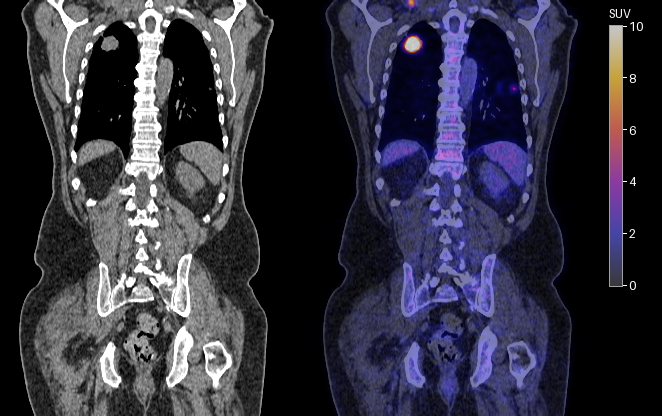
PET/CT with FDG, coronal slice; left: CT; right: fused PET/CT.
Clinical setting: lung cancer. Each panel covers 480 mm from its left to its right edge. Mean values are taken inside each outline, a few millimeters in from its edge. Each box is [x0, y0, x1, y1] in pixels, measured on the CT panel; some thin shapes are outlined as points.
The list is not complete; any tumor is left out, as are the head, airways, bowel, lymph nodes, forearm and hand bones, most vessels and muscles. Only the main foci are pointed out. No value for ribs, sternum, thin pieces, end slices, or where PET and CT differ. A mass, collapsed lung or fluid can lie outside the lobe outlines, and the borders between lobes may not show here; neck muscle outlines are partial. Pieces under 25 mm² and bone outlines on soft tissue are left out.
The plane lies in the back part of the trunk.
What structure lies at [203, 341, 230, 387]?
Left femur, SUVmean 1.1.
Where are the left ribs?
At [179, 9, 191, 16] and [163, 21, 168, 25] and [202, 30, 209, 40] and [160, 34, 163, 40] and [211, 49, 215, 57] and [213, 64, 218, 74] and [215, 79, 220, 89] and [217, 94, 222, 104] and [219, 112, 223, 125] and [223, 137, 226, 145] and [223, 165, 226, 175] and [159, 167, 161, 171] and [218, 193, 223, 201] and [202, 214, 207, 220].
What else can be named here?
Vertebrae (parts of 17 levels): [145, 0, 151, 6] and [166, 7, 172, 12] and [139, 9, 160, 20] and [139, 19, 144, 29] and [149, 19, 160, 36] and [142, 34, 147, 36] and [141, 37, 158, 53] and [141, 52, 157, 68] and [139, 67, 155, 81] and [138, 82, 154, 96] and [139, 97, 152, 110] and [137, 112, 155, 126] and [135, 129, 155, 143] and [133, 144, 158, 160] and [131, 163, 158, 179] and [119, 184, 134, 194] and [150, 184, 156, 196] and [126, 199, 130, 209] and [150, 199, 157, 211] and [131, 202, 134, 209] and [147, 204, 148, 209] and [129, 210, 151, 224] and [152, 219, 158, 226] and [135, 229, 146, 243] and [136, 247, 146, 259] and [156, 260, 160, 269] and [134, 264, 151, 273] and [156, 272, 163, 276]; SUVmean 2.5
Left lower lobe: [164, 52, 221, 153]; SUVmean 0.8 away from the focus, well below the liver
Liver: [79, 141, 114, 164]; SUVmean 2.5
Aorta: [156, 58, 172, 102]; SUVmean 1.8, below the liver
Right deep back muscles: [93, 204, 134, 274] and [125, 0, 143, 18]; SUVmean 0.9
Left scapula: outline 233,0 245,0 245,5 237,11 229,28 234,58 232,71 234,104 230,104 230,99 233,95 230,81 232,72 230,43 224,30 214,19 228,19 235,8; SUVmean 1.2
Right ribs: [124, 22, 134, 27] and [94, 24, 105, 35] and [137, 34, 141, 42] and [86, 43, 92, 51] and [82, 58, 86, 68] and [79, 73, 83, 83] and [77, 90, 81, 98] and [75, 107, 79, 117] and [71, 126, 76, 138] and [71, 150, 75, 162] and [125, 163, 129, 173] and [72, 178, 79, 188] and [87, 199, 96, 203]
Right scapula: outline 48,0 63,0 61,8 70,19 73,21 84,21 85,19 86,21 71,32 64,52 64,74 70,97 69,102 65,98 63,72 63,54 67,30 59,11; SUVmean 1.0
Right ischium: [100, 343, 120, 387]; SUVmean 1.9
Spleen: [180, 142, 221, 185]; SUVmean 2.4, similar to the liver
Sacrum: [110, 279, 152, 310] and [149, 275, 174, 308] and [126, 277, 134, 286]; SUVmean 1.8
Left deep back muscles: [148, 210, 186, 263] and [153, 0, 172, 12]; SUVmean 1.0
Left hip bone: [166, 326, 191, 387]; SUVmean 2.0
Left kidney: [176, 161, 203, 192]; SUVmean 1.8, below the liver
Right upper lobe: [88, 22, 136, 74]; SUVmean 0.5, well below the liver
Left gluteus medius: [190, 259, 238, 340]; SUVmean 0.8
Left gluteus maximus: [225, 302, 240, 336] and [214, 397, 220, 408]
Right ilium: [97, 262, 111, 316]; SUVmean 1.9
Left ilium: [173, 253, 191, 316]; SUVmean 1.9
Right gluteus maximus: [38, 281, 81, 415]; SUVmean 0.6
Right lower lobe: [75, 62, 135, 156]; SUVmean 0.6, well below the liver
Right gluteus medius: [86, 268, 97, 316]; SUVmean 0.7
Left upper lobe: [164, 21, 212, 87]; SUVmean 0.6, well below the liver
A focus of increased uptake lies in the right lung field, in or next to the right upper lobe, at [98, 36, 117, 53]; peak above SUV 10, the top of the scale. A focus of increased uptake lies in the lower neck, right of the midline, at [103, 0, 110, 6]; peak SUV 7.8 in this picture. A focus of increased uptake lies at the edge of the left lower lobe, at [207, 86, 210, 89]; peak SUV 4.1 in this picture.